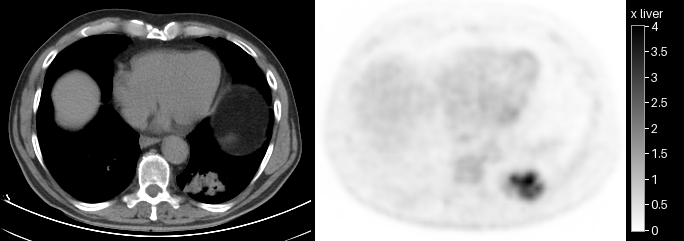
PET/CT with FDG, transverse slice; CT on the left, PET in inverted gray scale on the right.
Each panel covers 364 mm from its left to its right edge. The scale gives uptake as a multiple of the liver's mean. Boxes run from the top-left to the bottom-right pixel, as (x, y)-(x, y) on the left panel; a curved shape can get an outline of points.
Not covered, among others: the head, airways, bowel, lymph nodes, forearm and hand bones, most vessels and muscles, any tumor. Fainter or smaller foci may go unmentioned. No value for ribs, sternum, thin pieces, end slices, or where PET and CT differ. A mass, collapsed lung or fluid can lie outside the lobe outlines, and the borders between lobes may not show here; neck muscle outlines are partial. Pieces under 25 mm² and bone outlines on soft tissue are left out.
Lower chest and upper abdomen.
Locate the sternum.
At (147, 27)-(167, 39).
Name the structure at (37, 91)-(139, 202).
Right lower lobe, mean uptake 0.4 times the liver's.
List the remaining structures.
Left lower lobe: outline (271, 110) (271, 135) (266, 150) (257, 170) (238, 194) (220, 202) (232, 190) (232, 185) (228, 178) (223, 177) (224, 172) (217, 168) (198, 170) (190, 177) (191, 183) (185, 185) (193, 193) (200, 193) (209, 203) (192, 198) (180, 188) (177, 177) (185, 170) (191, 157) (191, 145) (187, 136) (205, 119) (208, 119) (212, 133) (223, 150) (233, 155) (245, 155) (262, 147) (267, 138) and (263, 90)-(270, 102); mean uptake 0.4 times the liver's
Right deep back muscles: (110, 203)-(149, 219); mean uptake 0.3 times the liver's
Left ventricle: (161, 56)-(215, 122); mean uptake 0.8 times the liver's
Aorta: (162, 136)-(189, 163); mean uptake 0.7 times the liver's
Vertebrae (parts of two levels): (124, 157)-(179, 208) and (151, 206)-(155, 219); mean uptake 1.0 times the liver's
Left deep back muscles: (158, 204)-(198, 221); mean uptake 0.4 times the liver's
Myocardium: outline (198, 50) (206, 50) (216, 56) (221, 67) (221, 77) (207, 113) (196, 123) (184, 127) (179, 123) (200, 109) (213, 84) (216, 70) (212, 59) (206, 55) (192, 58) (184, 66) (160, 106) (157, 96) (176, 65)
Right atrium: (110, 71)-(155, 125); mean uptake 0.7 times the liver's
Left ribs: (229, 38)-(256, 57) and (267, 72)-(276, 90) and (274, 101)-(280, 121) and (252, 146)-(272, 182) and (199, 204)-(228, 211)
Left upper lobe: outline (201, 37) (209, 37) (213, 41) (220, 37) (239, 46) (253, 59) (268, 89) (262, 92) (255, 86) (233, 83) (231, 73) (216, 45) (201, 42); mean uptake 0.2 times the liver's
Right middle lobe: (43, 35)-(130, 102); mean uptake 0.3 times the liver's
Inferior vena cava: (135, 120)-(145, 127)
Left atrium: (151, 109)-(175, 130)
Liver: (55, 73)-(97, 117)
Right ribs: (42, 51)-(55, 68) and (34, 89)-(40, 113) and (32, 136)-(44, 168) and (72, 200)-(110, 210)
Right ventricle: (130, 49)-(190, 97); mean uptake 0.7 times the liver's
A focus of increased uptake lies in the chest, left of the midline, next to the left lower lobe, at (192, 170)-(229, 200); peak over 4 x liver, where the scale ends.